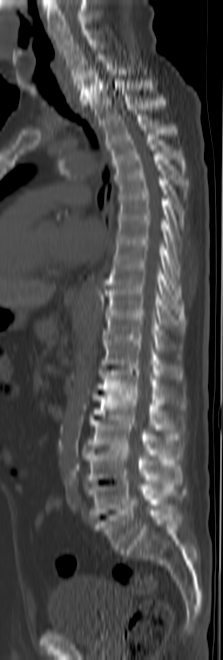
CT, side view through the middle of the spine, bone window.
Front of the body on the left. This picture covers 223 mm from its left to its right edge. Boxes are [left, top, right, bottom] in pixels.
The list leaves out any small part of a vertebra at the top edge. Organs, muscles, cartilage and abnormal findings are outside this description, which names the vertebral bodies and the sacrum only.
[{"structure": "C2", "location": "[47, 0, 66, 34] (only partly shown)"}, {"structure": "C3", "location": "[55, 30, 72, 49]"}, {"structure": "C4", "location": "[65, 45, 81, 61]"}, {"structure": "C5", "location": "[72, 65, 85, 79]"}, {"structure": "C6", "location": "[77, 75, 100, 90]"}, {"structure": "C7", "location": "[81, 90, 107, 105]"}, {"structure": "T1", "location": "[96, 105, 116, 124]"}, {"structure": "T2", "location": "[106, 120, 127, 139]"}, {"structure": "T3", "location": "[110, 140, 134, 159]"}, {"structure": "T4", "location": "[116, 160, 141, 179]"}, {"structure": "T5", "location": "[120, 180, 146, 199]"}, {"structure": "T6", "location": "[120, 195, 148, 219]"}, {"structure": "T7", "location": "[119, 220, 147, 239]"}, {"structure": "T8", "location": "[115, 240, 147, 264]"}, {"structure": "T9", "location": "[109, 269, 145, 289]"}, {"structure": "T10", "location": "[109, 290, 142, 314]"}, {"structure": "T11", "location": "[104, 315, 141, 339]"}, {"structure": "T12", "location": "[102, 340, 140, 369]"}, {"structure": "L1", "location": "[100, 370, 137, 394]"}, {"structure": "L2", "location": "[94, 395, 135, 419]"}, {"structure": "L3", "location": "[94, 420, 130, 449]"}, {"structure": "L4", "location": "[89, 450, 126, 479]"}, {"structure": "L5", "location": "[89, 480, 132, 514]"}, {"structure": "sacrum and coccyx", "location": "[96, 510, 201, 629]"}]